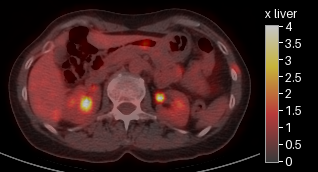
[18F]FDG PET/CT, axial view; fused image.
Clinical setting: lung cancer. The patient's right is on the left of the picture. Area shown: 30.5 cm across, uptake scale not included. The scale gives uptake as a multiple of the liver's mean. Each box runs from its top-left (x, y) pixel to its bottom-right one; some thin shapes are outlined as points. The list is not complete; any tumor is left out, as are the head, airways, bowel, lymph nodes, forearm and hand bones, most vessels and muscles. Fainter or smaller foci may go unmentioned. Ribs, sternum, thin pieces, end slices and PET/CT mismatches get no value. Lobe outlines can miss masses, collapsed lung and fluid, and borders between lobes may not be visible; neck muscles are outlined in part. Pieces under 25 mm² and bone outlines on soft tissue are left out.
Abdomen.
Anatomy and uptake:
- Gallbladder: (53, 47) to (62, 60)
- Left kidney: (156, 90) to (189, 125); mean uptake 1.1 times the liver's
- Right kidney: (63, 86) to (99, 123); mean uptake 1.3 times the liver's
- Liver: (28, 52) to (65, 125) and (89, 33) to (143, 48) and (55, 33) to (67, 46); here 1.0 times the whole liver's mean
- Pancreas: (116, 45) to (166, 66); mean uptake 0.7 times the liver's
- Spleen: (196, 95) to (227, 126); mean uptake 0.6 times the liver's
- Stomach: (139, 33) to (190, 62); mean uptake 0.5 times the liver's
- Aorta: (128, 58) to (143, 73)
- Inferior vena cava: (107, 65) to (115, 70)
- Left deep back muscles: (131, 121) to (180, 148); mean uptake 0.3 times the liver's
- Right deep back muscles: (67, 123) to (122, 150); mean uptake 0.3 times the liver's
- Left psoas: (144, 96) to (149, 107)
- Right psoas: (103, 96) to (108, 107)
- Vertebra: (102, 73) to (155, 128)
- Right ribs: (25, 58) to (32, 68) and (22, 87) to (26, 99) and (45, 124) to (55, 133) and (68, 127) to (78, 130)
- Left ribs: (231, 70) to (236, 79) and (230, 95) to (234, 107) and (199, 126) to (210, 135) and (177, 130) to (186, 133)
Increased uptake in or close to the left kidney lies at (156, 93) to (163, 101); peak over 4 x liver, where the scale ends. Increased uptake in or close to the right kidney lies at (80, 96) to (91, 110); peak over 4 x liver, where the scale ends.